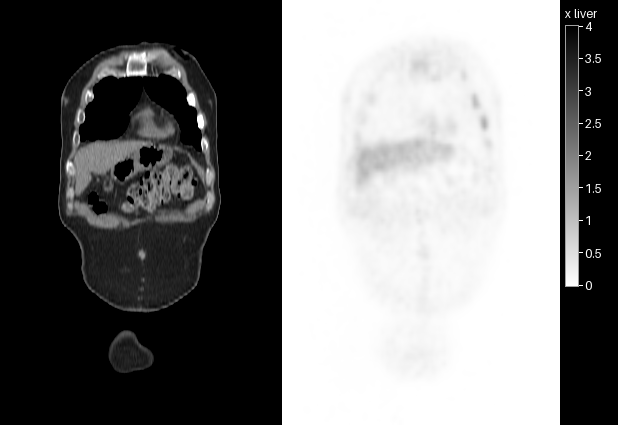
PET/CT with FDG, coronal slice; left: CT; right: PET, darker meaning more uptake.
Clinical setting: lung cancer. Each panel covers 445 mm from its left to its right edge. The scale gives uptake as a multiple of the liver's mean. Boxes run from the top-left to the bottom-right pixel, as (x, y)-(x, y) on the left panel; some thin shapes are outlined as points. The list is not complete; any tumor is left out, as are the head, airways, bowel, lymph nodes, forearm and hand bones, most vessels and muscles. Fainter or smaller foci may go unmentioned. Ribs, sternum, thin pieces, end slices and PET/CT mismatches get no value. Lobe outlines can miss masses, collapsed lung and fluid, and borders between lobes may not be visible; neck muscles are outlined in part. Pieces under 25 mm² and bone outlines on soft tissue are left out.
The plane lies in the front part of the trunk.
Liver (75, 141)-(147, 196): here 0.9 times the whole liver's mean. Right middle lobe (80, 94)-(137, 140): mean uptake 0.1 times the liver's. Left upper lobe (143, 75)-(200, 149): mean uptake 0.1 times the liver's. Right upper lobe (93, 78)-(142, 99): mean uptake 0.1 times the liver's. Stomach, (110, 144)-(172, 180), mean uptake 0.6 times the liver's. The myocardium is at (166, 122)-(175, 133). The right ventricle is at (137, 109)-(166, 140), mean uptake 0.5 times the liver's. The sternum is at (127, 53)-(147, 74). Right ribs: (86, 94)-(91, 102) and (78, 112)-(84, 124) and (73, 134)-(79, 143) and (67, 162)-(70, 168). Left ribs at (198, 116)-(203, 127) and (201, 141)-(207, 149).